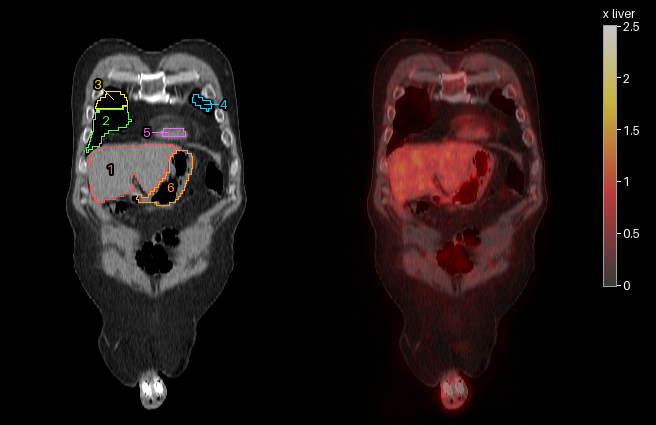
FDG PET/CT, coronal reformat; left: CT; right: fused PET/CT.
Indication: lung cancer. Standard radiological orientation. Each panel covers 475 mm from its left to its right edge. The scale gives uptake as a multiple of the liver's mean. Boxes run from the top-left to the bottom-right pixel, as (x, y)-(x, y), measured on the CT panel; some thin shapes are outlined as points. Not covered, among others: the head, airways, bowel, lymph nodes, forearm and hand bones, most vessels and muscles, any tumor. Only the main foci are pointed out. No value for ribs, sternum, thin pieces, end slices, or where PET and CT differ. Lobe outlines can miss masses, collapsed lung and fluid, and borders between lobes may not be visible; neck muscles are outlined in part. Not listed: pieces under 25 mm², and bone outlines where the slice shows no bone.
The plane lies in the front part of the trunk.
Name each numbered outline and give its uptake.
1: liver, here 0.9 times the whole liver's mean
2: right middle lobe, mean uptake 0.2 times the liver's
3: right upper lobe
4: left upper lobe
5: right ventricle
6: stomach, mean uptake 0.7 times the liver's
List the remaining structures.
Sternum: (139, 72)-(168, 102)
Right ribs: (92, 87)-(102, 99) and (86, 109)-(93, 121) and (83, 128)-(90, 140) and (79, 159)-(85, 168)
Left ribs: (203, 87)-(215, 99) and (215, 109)-(223, 121) and (222, 131)-(232, 143)